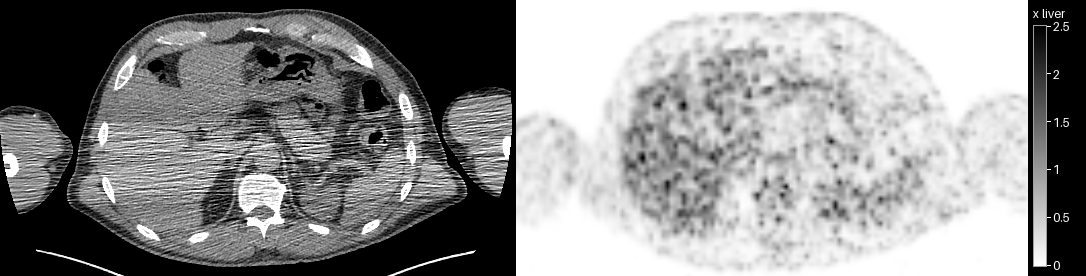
PET/CT with FDG, axial slice; left: CT; right: PET, darker meaning more uptake.
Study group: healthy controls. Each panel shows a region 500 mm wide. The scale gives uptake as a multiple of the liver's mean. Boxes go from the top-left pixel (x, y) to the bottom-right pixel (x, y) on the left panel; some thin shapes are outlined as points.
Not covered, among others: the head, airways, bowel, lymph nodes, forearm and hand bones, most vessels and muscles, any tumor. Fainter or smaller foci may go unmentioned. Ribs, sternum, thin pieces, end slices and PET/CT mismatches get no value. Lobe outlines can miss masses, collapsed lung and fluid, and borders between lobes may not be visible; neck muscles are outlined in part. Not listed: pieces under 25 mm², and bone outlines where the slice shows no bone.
Abdominal level.
Structures:
Left adrenal gland: (292, 160) to (300, 176)
Right adrenal gland: (221, 159) to (237, 173)
Left kidney: (307, 197) to (335, 218); mean uptake 1.3 times the liver's
Liver: (107, 42) to (261, 233); mean uptake on this slice 1.0 times the whole liver's mean
Pancreas: (278, 105) to (332, 162); mean uptake 0.6 times the liver's
Spleen: (341, 153) to (401, 225); mean uptake 0.8 times the liver's
Stomach: (252, 48) to (344, 109); mean uptake 0.7 times the liver's
Aorta: (255, 145) to (280, 168); mean uptake 0.8 times the liver's
Inferior vena cava: (224, 140) to (248, 159); mean uptake 0.9 times the liver's
Portal and splenic vein: (206, 130) to (229, 138)
Left deep back muscles: (269, 224) to (330, 251); mean uptake 0.3 times the liver's
Right deep back muscles: (204, 226) to (259, 254); mean uptake 0.3 times the liver's
Left humerus: (502, 137) to (510, 156)
Right humerus: (3, 154) to (18, 176); mean uptake 0.3 times the liver's
Vertebra: (238, 174) to (285, 211) and (248, 214) to (282, 236); mean uptake 0.9 times the liver's
Right ribs: (115, 70) to (126, 88) and (98, 123) to (106, 142) and (103, 177) to (114, 202) and (137, 224) to (157, 239) and (189, 234) to (207, 242)
Left ribs: (363, 57) to (371, 66) and (400, 94) to (411, 117) and (408, 141) to (414, 162) and (401, 183) to (411, 199) and (363, 220) to (379, 233) and (311, 224) to (328, 233)